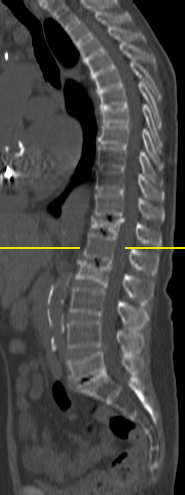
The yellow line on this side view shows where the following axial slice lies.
The line runs through the body of L1.
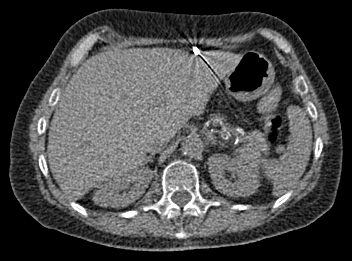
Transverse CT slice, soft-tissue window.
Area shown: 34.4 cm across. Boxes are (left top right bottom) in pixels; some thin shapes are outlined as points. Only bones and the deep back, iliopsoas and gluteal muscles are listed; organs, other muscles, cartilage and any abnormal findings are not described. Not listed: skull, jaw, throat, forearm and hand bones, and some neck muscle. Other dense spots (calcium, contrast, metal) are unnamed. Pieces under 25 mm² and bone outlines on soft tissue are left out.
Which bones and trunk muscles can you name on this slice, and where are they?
Part of T12 at (168 210 176 217) and (188 210 196 214). L1 vertebra: (144 161 218 215). Left deep back muscles at (190 207 258 235). Right deep back muscles: (102 213 176 235). The right ribs are at (50 89 58 103) and (39 118 44 132) and (39 155 46 174) and (71 202 86 214) and (120 212 135 217). Left ribs: (301 78 306 91) and (308 102 316 117) and (316 138 321 155) and (274 193 290 206) and (234 206 250 209).